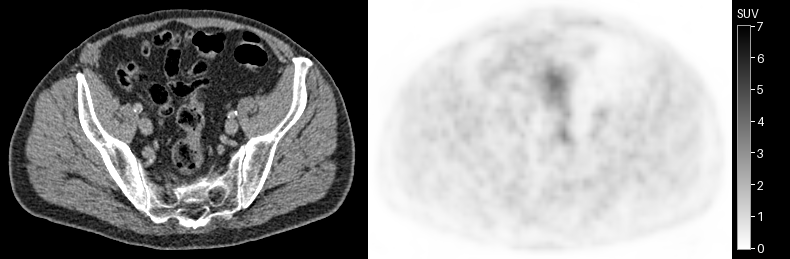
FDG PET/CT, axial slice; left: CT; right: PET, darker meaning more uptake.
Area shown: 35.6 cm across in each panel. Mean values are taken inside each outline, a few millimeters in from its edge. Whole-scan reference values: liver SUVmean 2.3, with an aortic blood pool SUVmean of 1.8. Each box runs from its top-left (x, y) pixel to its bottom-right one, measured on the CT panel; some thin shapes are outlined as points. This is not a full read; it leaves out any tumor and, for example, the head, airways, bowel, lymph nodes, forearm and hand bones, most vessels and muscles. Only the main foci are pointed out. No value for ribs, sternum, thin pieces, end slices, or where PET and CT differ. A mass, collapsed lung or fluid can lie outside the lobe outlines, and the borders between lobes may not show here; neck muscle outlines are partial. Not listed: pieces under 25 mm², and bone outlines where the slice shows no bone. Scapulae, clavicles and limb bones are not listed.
Pelvis.
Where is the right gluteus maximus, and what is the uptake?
Outline (30, 164) (105, 193) (145, 216) (152, 224) (151, 231) (124, 228) (53, 202) (33, 186); SUVmean 0.6.
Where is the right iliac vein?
At (138, 116) to (152, 134).
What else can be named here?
Sacrum: outline (238, 150) (243, 150) (240, 208) (232, 212) (231, 217) (212, 215) (205, 225) (193, 228) (181, 225) (180, 219) (174, 215) (163, 222) (155, 222) (144, 211) (147, 193) (140, 164) (145, 183) (147, 186) (151, 184) (149, 188) (155, 198) (164, 206) (172, 206) (178, 202) (173, 189) (191, 186) (204, 178) (225, 175); SUVmean 0.9
Right hip bone: outline (78, 73) (85, 78) (100, 125) (110, 135) (125, 142) (134, 156) (143, 186) (143, 197) (137, 205) (116, 183) (103, 156) (79, 121); SUVmean 1.1
Left iliopsoas: (236, 64) to (296, 135); SUVmean 0.9
Right iliopsoas: (87, 76) to (134, 140); SUVmean 1.0
Left iliac vein: (224, 118) to (237, 134)
Right gluteus medius: outline (52, 89) (58, 89) (58, 111) (66, 137) (80, 157) (105, 178) (105, 183) (96, 182) (80, 171) (50, 168) (33, 160) (29, 141) (38, 102); SUVmean 0.8
Left hip bone: outline (293, 58) (311, 61) (303, 78) (305, 106) (299, 118) (277, 141) (265, 180) (251, 203) (244, 208) (241, 175) (246, 155) (243, 149) (250, 139) (268, 133) (289, 111) (297, 80); SUVmean 1.1
Left gluteus medius: outline (321, 84) (331, 93) (334, 104) (331, 148) (297, 174) (279, 183) (270, 182) (290, 144) (317, 114); SUVmean 0.9
Right iliac artery: (133, 102) to (142, 112)
Right gluteus minimus: outline (66, 81) (71, 81) (74, 86) (75, 115) (97, 150) (100, 163) (81, 151) (67, 129) (61, 105) (61, 89); SUVmean 1.0
Left gluteus minimus: outline (309, 73) (316, 82) (316, 106) (306, 125) (283, 146) (281, 139) (300, 118) (306, 106); SUVmean 1.0
Left gluteus maximus: outline (324, 164) (332, 167) (332, 178) (317, 197) (277, 212) (262, 222) (251, 225) (243, 222) (244, 216) (273, 192) (300, 181); SUVmean 0.7
Left iliac artery: (227, 110) to (235, 117)